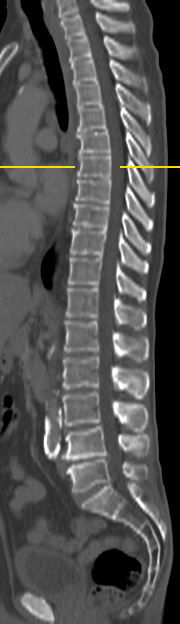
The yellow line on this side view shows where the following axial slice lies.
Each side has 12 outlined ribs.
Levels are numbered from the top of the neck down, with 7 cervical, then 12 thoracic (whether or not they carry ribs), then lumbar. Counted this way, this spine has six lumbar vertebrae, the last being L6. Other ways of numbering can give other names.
The slice is at T8.
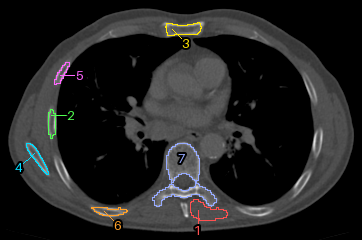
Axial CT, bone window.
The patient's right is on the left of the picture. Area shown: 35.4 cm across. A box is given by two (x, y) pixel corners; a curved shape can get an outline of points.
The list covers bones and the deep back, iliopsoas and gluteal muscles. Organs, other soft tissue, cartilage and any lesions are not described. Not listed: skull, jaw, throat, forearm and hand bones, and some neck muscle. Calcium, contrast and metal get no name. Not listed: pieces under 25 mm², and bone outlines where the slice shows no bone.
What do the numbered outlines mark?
1: left paraspinal muscles
2: right rib 6
3: sternum
4: right scapula
5: right rib 5
6: right rib 8
7: T8
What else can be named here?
Part of T7: (180, 203)-(187, 216)
Left rib 4: (250, 32)-(267, 43)
Left rib 5: (304, 73)-(317, 104)
Left rib 6: (313, 129)-(321, 158)
Left rib 7: (290, 170)-(310, 198)
Left rib 8: (236, 206)-(272, 215)
Right rib 4: (99, 30)-(115, 40)
Right rib 7: (54, 158)-(72, 191)
Right paraspinal muscles: (141, 199)-(180, 220)